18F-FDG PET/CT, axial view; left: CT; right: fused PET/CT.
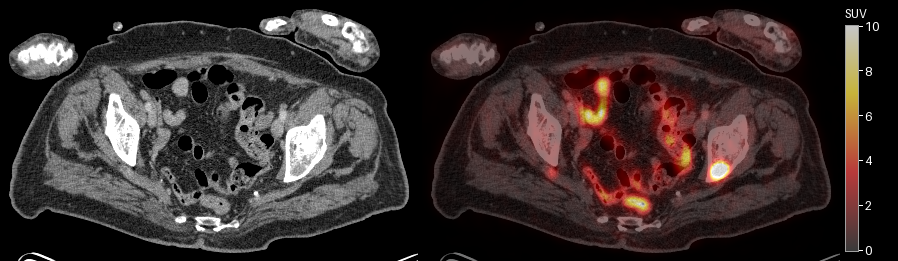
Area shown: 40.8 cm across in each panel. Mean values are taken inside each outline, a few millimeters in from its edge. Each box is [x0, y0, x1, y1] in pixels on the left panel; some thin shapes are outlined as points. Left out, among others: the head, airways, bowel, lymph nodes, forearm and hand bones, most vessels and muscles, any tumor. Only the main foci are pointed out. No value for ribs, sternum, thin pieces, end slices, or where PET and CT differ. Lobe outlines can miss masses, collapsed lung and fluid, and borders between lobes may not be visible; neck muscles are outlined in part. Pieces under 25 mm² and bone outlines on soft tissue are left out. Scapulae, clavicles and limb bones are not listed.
Pelvic level.
Structures:
Left iliac artery: [280, 109, 286, 120]
Right iliac artery: [146, 101, 151, 111]
Left iliac vein: [270, 118, 282, 139]
Right iliac vein: [147, 111, 157, 126]
Left gluteus maximus: outline 361,177 373,178 374,190 368,196 308,216 278,220 262,227 249,225 249,218 263,207; mean SUV 0.5
Right gluteus maximus: outline 58,160 88,167 154,198 171,214 176,225 164,227 118,210 95,197 53,185 47,172; mean SUV 0.4
Left gluteus medius: [337, 112, 373, 177]; mean SUV 0.6
Right gluteus medius: [56, 94, 85, 154]; mean SUV 0.8
Left gluteus minimus: outline 338,107 345,111 348,136 334,165 328,170 315,171 337,134 335,111; mean SUV 0.5
Right gluteus minimus: [83, 89, 114, 156]; mean SUV 0.8
Left iliopsoas muscle: [286, 89, 329, 125]; mean SUV 0.8
Right iliopsoas muscle: [104, 74, 145, 123]; mean SUV 0.7
Left pelvic bone: [284, 114, 325, 182]; mean SUV 1.5 away from the focus
Right pelvic bone: [106, 94, 139, 165]; mean SUV 1.5
Sacrum: [195, 217, 239, 231] and [175, 217, 186, 222]
A focus of increased uptake lies in the left pelvic bone, at [287, 159, 307, 181]; peak above the display maximum of SUV 10.
There is increased uptake at [156, 78, 186, 124], [202, 196, 226, 211], [254, 145, 268, 170], [177, 189, 191, 201], [243, 134, 252, 145] and [241, 108, 251, 125] (highest among them: peak above the display maximum of SUV 10).